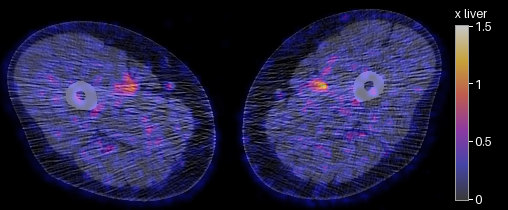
18F-FDG PET/CT, axial view; fused image.
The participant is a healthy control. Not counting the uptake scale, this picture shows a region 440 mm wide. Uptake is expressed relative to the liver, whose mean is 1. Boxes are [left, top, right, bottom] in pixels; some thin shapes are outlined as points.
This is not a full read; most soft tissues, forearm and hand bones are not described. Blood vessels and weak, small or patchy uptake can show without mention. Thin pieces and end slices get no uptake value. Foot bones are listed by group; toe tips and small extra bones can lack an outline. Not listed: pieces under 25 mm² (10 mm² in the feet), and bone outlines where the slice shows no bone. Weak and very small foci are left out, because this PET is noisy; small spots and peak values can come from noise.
Thighs.
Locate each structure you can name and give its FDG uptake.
The left femur is at [353, 71, 384, 101], about 0.2 x liver. Right femur [65, 81, 97, 110]: about 0.2 x liver.
There is a focus of increased uptake in the left thigh (up to 1.4 x liver), at [315, 81, 326, 89]. A blood vessel, other physiologic uptake, inflammation or a lesion can look like this.